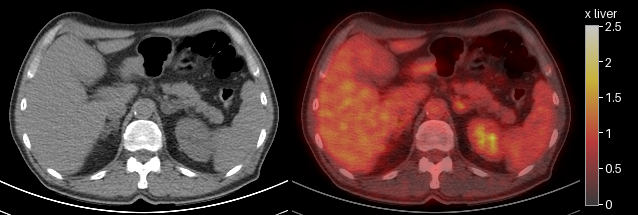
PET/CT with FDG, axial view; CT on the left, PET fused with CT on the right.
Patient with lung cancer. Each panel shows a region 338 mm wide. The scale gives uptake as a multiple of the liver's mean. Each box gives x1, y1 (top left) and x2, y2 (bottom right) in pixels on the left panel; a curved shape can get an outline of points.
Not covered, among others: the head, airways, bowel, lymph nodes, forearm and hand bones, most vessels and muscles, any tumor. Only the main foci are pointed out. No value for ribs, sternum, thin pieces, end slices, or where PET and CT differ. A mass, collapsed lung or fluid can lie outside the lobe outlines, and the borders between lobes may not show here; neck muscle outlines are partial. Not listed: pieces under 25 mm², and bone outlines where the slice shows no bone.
Abdominal level.
Anatomy and uptake:
- Left adrenal gland: x1=161 y1=102 x2=180 y2=113
- Right adrenal gland: x1=102 y1=119 x2=119 y2=136
- Left kidney: x1=175 y1=118 x2=208 y2=161; mean uptake 1.2 times the liver's
- Liver: x1=26 y1=35 x2=137 y2=172 and x1=97 y1=39 x2=133 y2=53; mean uptake on this slice 1.1 times the whole liver's mean
- Pancreas: outline 176,82 192,85 204,102 219,109 223,120 212,121 193,106 177,102 175,94 163,90 163,84; mean uptake 0.7 times the liver's
- Spleen: x1=208 y1=81 x2=260 y2=171; mean uptake 0.9 times the liver's
- Stomach: x1=121 y1=36 x2=174 y2=76 and x1=175 y1=53 x2=200 y2=72; mean uptake 0.4 times the liver's
- Aorta: x1=133 y1=100 x2=153 y2=117; mean uptake 0.9 times the liver's
- Inferior vena cava: x1=106 y1=103 x2=125 y2=120; mean uptake 0.8 times the liver's
- Portal and splenic vein: x1=98 y1=86 x2=118 y2=97
- Left deep back muscles: x1=149 y1=168 x2=210 y2=194; mean uptake 0.3 times the liver's
- Right deep back muscles: x1=82 y1=169 x2=136 y2=193; mean uptake 0.3 times the liver's
- Vertebrae (parts of two levels): x1=124 y1=121 x2=160 y2=150 and x1=152 y1=157 x2=159 y2=171 and x1=126 y1=158 x2=134 y2=171 and x1=131 y1=162 x2=155 y2=187
- Right ribs: x1=28 y1=72 x2=31 y2=77 and x1=21 y1=99 x2=25 y2=109 and x1=23 y1=134 x2=29 y2=148 and x1=47 y1=169 x2=61 y2=178 and x1=90 y1=172 x2=105 y2=179
- Left ribs: x1=261 y1=93 x2=266 y2=104 and x1=258 y1=130 x2=265 y2=146 and x1=226 y1=165 x2=240 y2=176 and x1=179 y1=168 x2=195 y2=176